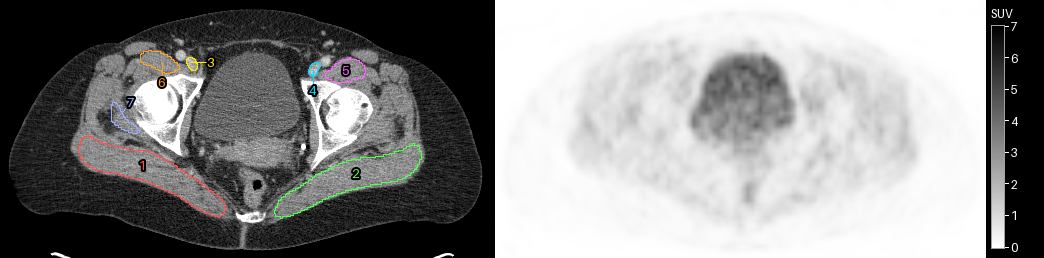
PET/CT with FDG, axial view; CT on the left, PET in inverted gray scale on the right.
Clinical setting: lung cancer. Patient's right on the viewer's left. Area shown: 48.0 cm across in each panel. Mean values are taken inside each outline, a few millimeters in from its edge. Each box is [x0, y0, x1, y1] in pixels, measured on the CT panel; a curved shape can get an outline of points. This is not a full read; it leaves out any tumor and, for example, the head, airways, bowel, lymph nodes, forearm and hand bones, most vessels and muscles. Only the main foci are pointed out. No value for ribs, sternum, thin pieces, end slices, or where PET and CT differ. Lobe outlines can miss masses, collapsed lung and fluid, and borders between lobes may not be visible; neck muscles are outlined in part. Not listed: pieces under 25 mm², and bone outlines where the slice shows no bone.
The slice passes through the pelvis.
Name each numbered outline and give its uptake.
1: right gluteus maximus, SUVmean 0.8
2: left gluteus maximus, SUVmean 0.9
3: right external iliac or femoral vein
4: left external iliac or femoral vein
5: left iliopsoas, SUVmean 1.2
6: right iliopsoas, SUVmean 1.1
7: right gluteus minimus
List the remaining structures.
Urinary bladder: [195, 52, 298, 139]; peak SUV 5.3 in this picture
Left external iliac or femoral artery: [321, 56, 330, 65]
Right external iliac or femoral artery: [176, 50, 185, 59]
Left gluteus medius: [389, 136, 402, 149]
Right gluteus medius: [83, 90, 113, 138]; SUVmean 1.1
Left gluteus minimus: [368, 97, 391, 139]
Left hip bone around the acetabulum: outline 301,80 325,80 337,86 328,101 326,98 320,102 320,116 325,120 327,117 338,130 354,136 353,141 326,155 313,169 311,165 318,149 317,119 311,100 301,89; SUVmean 1.2
Right hip bone around the acetabulum: [143, 74, 202, 155]; SUVmean 1.1
Coccyx or lowest sacrum: [240, 211, 262, 221]
Left femur: [326, 87, 372, 134]; SUVmean 0.7
Right femur: [132, 79, 177, 123]; SUVmean 0.8
Increased uptake in or close to the urinary bladder lies at [209, 104, 214, 110], [211, 59, 285, 100] and [247, 81, 254, 96]; brightest of these: peak SUV 5.3 in this picture.